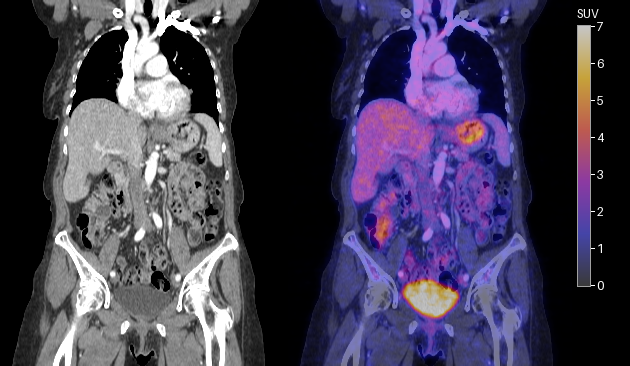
FDG PET/CT, coronal slice; left: CT; right: fused PET/CT.
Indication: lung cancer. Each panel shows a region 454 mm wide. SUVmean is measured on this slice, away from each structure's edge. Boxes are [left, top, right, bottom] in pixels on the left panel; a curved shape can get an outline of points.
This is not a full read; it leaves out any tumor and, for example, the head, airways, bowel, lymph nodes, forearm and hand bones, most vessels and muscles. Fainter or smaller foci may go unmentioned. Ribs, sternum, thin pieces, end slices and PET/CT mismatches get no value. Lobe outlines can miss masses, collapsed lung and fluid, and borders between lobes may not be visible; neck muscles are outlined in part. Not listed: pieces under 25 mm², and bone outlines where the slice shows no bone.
The plane lies in the middle of the trunk.
Urinary bladder, [115, 287, 168, 318], peak above SUV 7, the top of the scale. The liver is at [62, 99, 130, 202] and [137, 126, 146, 147], SUVmean 2.9. Left lower lobe [191, 83, 217, 125]: SUVmean 0.6, well below the liver. Right lower lobe outline 82,86 114,92 116,100 115,102 105,97 84,98 75,105 70,113 75,90: SUVmean 0.6, well below the liver. Right middle lobe [76, 73, 121, 91]: SUVmean 0.5, well below the liver. The left upper lobe is at [160, 26, 213, 89], SUVmean 0.6, well below the liver. Right upper lobe [78, 30, 127, 74]: SUVmean 0.6, well below the liver. The pancreas is at [166, 150, 180, 160] and [125, 176, 127, 179], SUVmean 1.9, below the liver. Spleen [195, 114, 221, 166]: SUVmean 2.1, below the liver. Stomach, [153, 120, 199, 153], SUVmean 3.5; within 1 cm of its outline or inside it: peak SUV 5.9 in this picture. The left thyroid lobe is at [151, 0, 158, 16]. Right thyroid lobe: [135, 0, 142, 12]. Myocardium, outline 172,83 182,84 187,88 190,94 190,104 187,112 182,117 164,121 159,119 156,113 178,113 183,106 183,94 180,90 167,87, SUVmean 1.8, below the liver. Left atrium [142, 83, 165, 110]: SUVmean 2.6, similar to the liver. The right atrium is at [116, 81, 144, 113], SUVmean 2.6, similar to the liver. Left ventricle [157, 88, 182, 113]: SUVmean 2.5, similar to the liver. Aorta, [131, 43, 158, 70] and [144, 152, 157, 187], SUVmean 2.2, below the liver. Left common iliac artery: [153, 212, 161, 226]. The left external iliac artery is at [175, 274, 180, 281]. Right iliac artery at [134, 227, 144, 239]. Right external iliac artery: [110, 270, 114, 277]. The left common iliac vein is at [144, 218, 150, 228]. Left external iliac vein: [172, 280, 178, 286]. Right common iliac vein: [134, 220, 142, 226]. Right external iliac vein: [110, 276, 117, 282]. Inferior vena cava [127, 113, 145, 215]: SUVmean 2.0, below the liver. Portal and splenic vein at [95, 146, 121, 155] and [163, 150, 168, 153]. Pulmonary artery, [144, 54, 166, 76], SUVmean 2.3, below the liver. The left gluteus medius is at [220, 250, 238, 301], SUVmean 0.8. Right gluteus medius, [46, 248, 64, 296], SUVmean 0.8. Left gluteus minimus [210, 259, 222, 301]: SUVmean 0.8. The right gluteus minimus is at [62, 250, 77, 290], SUVmean 0.8. Left iliopsoas [169, 227, 218, 273]: SUVmean 1.0. The right iliopsoas is at [75, 235, 117, 275] and [75, 321, 82, 331], SUVmean 0.9. The left ilium and acetabulum are at outline 227,233 234,236 237,242 237,249 228,249 216,257 207,278 208,290 206,292 194,290 187,296 181,297 180,311 178,311 176,308 184,278 220,245, SUVmean 1.1. Left inferior pubic (ischiopubic) ramus at [155, 323, 165, 335]. Right ilium and acetabulum outline 59,231 65,231 75,251 105,280 109,295 107,307 104,307 104,297 102,294 101,296 98,290 80,286 81,278 73,257 55,241: SUVmean 1.3. The right inferior pubic (ischiopubic) ramus is at [120, 321, 128, 333]. Left clavicle: [170, 11, 179, 18]. Right clavicle: [113, 8, 121, 18]. Left femur [184, 289, 232, 365]: SUVmean 0.7. Right femur [76, 285, 102, 318] and [53, 323, 74, 365]: SUVmean 0.5. Right ribs: [109, 26, 121, 31] and [94, 36, 100, 40] and [84, 49, 89, 55] and [78, 60, 81, 67] and [73, 75, 75, 82] and [70, 90, 74, 97] and [66, 105, 70, 113] and [64, 126, 66, 136] and [63, 145, 66, 153]. Left ribs: [175, 26, 187, 31] and [193, 36, 198, 40] and [205, 49, 209, 55] and [210, 62, 213, 67] and [214, 75, 216, 82] and [216, 90, 218, 97] and [216, 103, 220, 112] and [218, 122, 222, 132] and [222, 143, 224, 151] and [225, 171, 227, 177].
Further areas of uptake in the abdomen or pelvis: [93, 223, 96, 230] and [90, 231, 96, 235]; highest among them: peak SUV 4.6 in this picture.